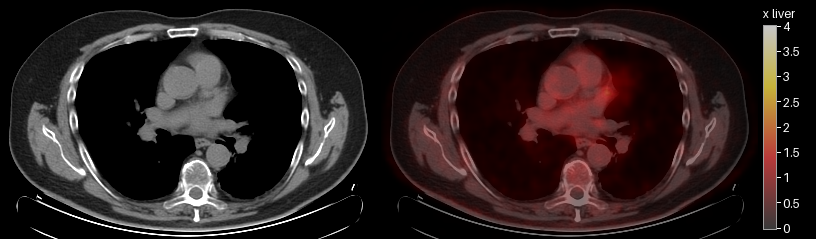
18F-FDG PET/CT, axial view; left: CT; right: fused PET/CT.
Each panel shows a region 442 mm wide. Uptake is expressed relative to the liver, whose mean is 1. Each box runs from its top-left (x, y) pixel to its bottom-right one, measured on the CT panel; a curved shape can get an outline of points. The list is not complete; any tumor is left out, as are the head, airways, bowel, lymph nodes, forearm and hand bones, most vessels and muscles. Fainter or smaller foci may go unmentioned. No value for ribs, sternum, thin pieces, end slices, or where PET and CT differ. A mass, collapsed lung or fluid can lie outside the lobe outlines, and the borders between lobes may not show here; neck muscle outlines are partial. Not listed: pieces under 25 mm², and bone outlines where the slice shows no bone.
Thoracic level.
The left lower lobe is at (219, 148) to (287, 198), mean uptake 0.3 times the liver's. Right lower lobe, (89, 135) to (193, 200), mean uptake 0.3 times the liver's. Right middle lobe, (76, 71) to (154, 147), mean uptake 0.3 times the liver's. Left upper lobe, (206, 39) to (301, 166), mean uptake 0.2 times the liver's. Right upper lobe, (82, 38) to (188, 88), mean uptake 0.2 times the liver's. Left atrium at (190, 110) to (206, 128). Aorta (164, 66) to (196, 97) and (206, 143) to (229, 166): mean uptake 0.7 times the liver's. Main pulmonary artery (193, 55) to (219, 91): mean uptake 0.9 times the liver's. Pulmonary artery at (150, 113) to (181, 131) and (238, 140) to (247, 151). The left deep back muscles are at (201, 206) to (227, 218). Right deep back muscles, (160, 204) to (191, 217), mean uptake 0.4 times the liver's. Left scapula at (306, 119) to (334, 164). Right scapula: outline (44, 126) (54, 134) (56, 140) (62, 147) (64, 157) (73, 166) (82, 169) (84, 174) (79, 173) (64, 159) (60, 152) (59, 145) (43, 132). Sternum: (167, 27) to (197, 37). The vertebrae (parts of two levels) are at outline (192, 161) (200, 161) (207, 167) (210, 181) (206, 193) (224, 203) (224, 208) (220, 209) (209, 203) (193, 205) (188, 202) (168, 208) (164, 206) (165, 202) (184, 193) (182, 171) and (194, 209) to (198, 221), mean uptake 0.8 times the liver's. Right ribs: (70, 66) to (82, 81) and (68, 89) to (74, 101) and (70, 113) to (77, 131) and outline (81, 146) (83, 146) (96, 171) (95, 175) (97, 179) (111, 194) (99, 183) (86, 165) (80, 152) and (177, 184) to (182, 194). Left ribs at (249, 38) to (265, 46) and (287, 56) to (300, 72) and (298, 82) to (306, 94) and (301, 110) to (308, 127) and (290, 144) to (302, 172) and (210, 186) to (216, 196).